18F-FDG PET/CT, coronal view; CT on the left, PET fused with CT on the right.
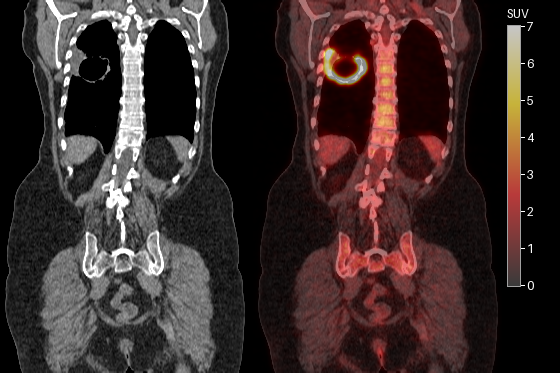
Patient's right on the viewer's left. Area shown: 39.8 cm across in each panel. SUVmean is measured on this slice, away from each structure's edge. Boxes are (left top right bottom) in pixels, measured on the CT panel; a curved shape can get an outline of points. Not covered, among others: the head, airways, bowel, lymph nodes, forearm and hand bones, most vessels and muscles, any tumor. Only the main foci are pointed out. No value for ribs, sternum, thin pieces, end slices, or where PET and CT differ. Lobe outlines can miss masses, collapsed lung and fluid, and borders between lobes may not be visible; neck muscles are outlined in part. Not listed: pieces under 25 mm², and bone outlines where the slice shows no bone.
The plane lies in the back part of the trunk.
The liver is at (67 135 96 164), SUVmean about 1.9. Left lower lobe (144 32 195 140): SUVmean about 0.5. Right lower lobe, (64 51 120 151), SUVmean about 0.5. The left upper lobe is at (152 21 181 36). The right upper lobe is at (76 21 117 55), SUVmean about 0.7. The spleen is at (168 137 188 162), SUVmean about 2.3. The left deep back muscles are at (126 189 156 246) and (135 0 151 14), SUVmean about 0.8. The right deep back muscles are at (86 204 118 246) and (109 0 125 10), SUVmean about 0.7. Left gluteus maximus (168 244 211 365): SUVmean about 0.7. The right gluteus maximus is at (42 247 91 368), SUVmean about 0.7. The left gluteus medius is at (161 234 172 260). Right gluteus medius at (76 238 84 258). The right psoas is at (98 159 108 183). Left ilium, (147 231 163 275), SUVmean about 2.4. The right ilium is at (82 231 96 276), SUVmean about 2.4. Sacrum, (93 246 151 276), SUVmean about 2.5. Left scapula at outline 203,0 206,0 206,3 199,17 200,46 198,46 199,37 197,19 189,12 184,12 183,7 186,11 188,9 192,13 199,13 203,6. Right scapula outline 45,0 52,0 56,10 62,15 76,13 75,16 64,18 59,24 56,45 56,57 60,64 59,66 57,66 55,55 58,22: SUVmean about 1.1. Vertebrae (parts of 18 levels) (126 0 131 3) and (126 6 134 14) and (147 9 151 12) and (112 11 128 21) and (135 15 141 21) and (137 21 146 29) and (118 22 127 29) and (123 34 141 48) and (123 49 141 61) and (123 62 141 74) and (123 75 141 87) and (121 88 143 100) and (121 101 142 115) and (120 114 142 128) and (117 129 141 145) and (115 144 125 158) and (131 148 139 160) and (112 165 115 173) and (128 167 137 177) and (103 178 127 207) and (126 184 130 190) and (126 199 128 203) and (106 202 108 205) and (116 206 122 220) and (121 221 123 231) and (121 232 123 241): SUVmean about 3.3. Right ribs at (91 11 111 18) and (112 22 116 27) and (76 24 84 31) and (118 32 122 38) and (69 37 75 46) and (121 45 123 50) and (65 51 70 59) and (63 64 68 74) and (63 77 68 87) and (60 96 66 106) and (58 118 61 128) and (61 141 65 149) and (68 167 71 173). Left ribs at (148 19 154 25) and (168 19 179 25) and (182 30 188 36) and (142 34 146 40) and (141 45 143 51) and (189 45 193 53) and (192 60 197 68) and (195 77 199 87) and (196 97 199 108) and (194 122 199 130) and (189 146 194 156) and (173 176 177 181).
Increased uptake in the right lung field, in or next to the right lower lobe covers (68 47 114 85) (peak over SUV 7, where the scale ends).